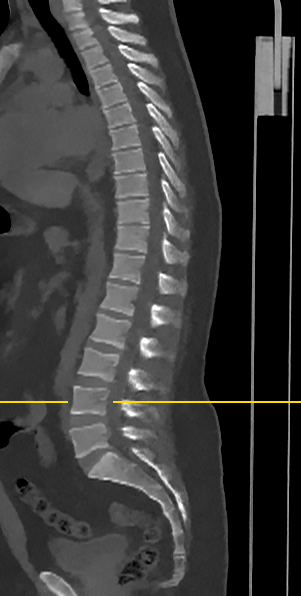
The yellow line on this side view shows where the following axial slice lies.
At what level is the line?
Level: L4.
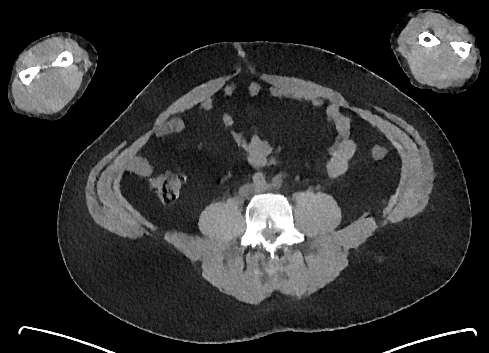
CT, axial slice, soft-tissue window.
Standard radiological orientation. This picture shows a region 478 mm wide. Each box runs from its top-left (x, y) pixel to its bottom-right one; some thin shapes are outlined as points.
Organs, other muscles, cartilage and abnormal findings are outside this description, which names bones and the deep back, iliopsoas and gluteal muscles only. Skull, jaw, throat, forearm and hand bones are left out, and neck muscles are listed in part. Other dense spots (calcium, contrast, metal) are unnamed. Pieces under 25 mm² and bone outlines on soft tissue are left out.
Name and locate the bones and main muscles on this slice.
L4 vertebra at (243, 195) to (300, 260). Left deep back muscles: (279, 240) to (344, 293). Right deep back muscles at (204, 248) to (270, 299). Left psoas: (294, 191) to (338, 232). The right psoas is at (202, 199) to (243, 236).